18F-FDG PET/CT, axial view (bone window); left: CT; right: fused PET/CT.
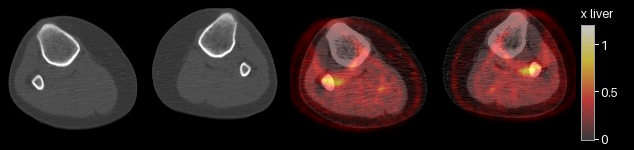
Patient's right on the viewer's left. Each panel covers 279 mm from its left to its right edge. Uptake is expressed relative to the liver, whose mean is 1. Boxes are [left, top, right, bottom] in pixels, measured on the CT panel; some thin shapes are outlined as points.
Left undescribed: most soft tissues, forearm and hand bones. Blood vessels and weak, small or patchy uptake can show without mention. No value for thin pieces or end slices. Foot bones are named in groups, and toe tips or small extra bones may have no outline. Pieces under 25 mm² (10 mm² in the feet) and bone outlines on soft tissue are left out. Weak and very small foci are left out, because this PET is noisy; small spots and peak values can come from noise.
The slice passes through the lower legs.
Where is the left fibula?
At [239, 62, 250, 77].
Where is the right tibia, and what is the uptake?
At [36, 23, 79, 67]; mean uptake 0.2 times the liver's.
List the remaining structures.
Right fibula: [31, 74, 43, 90]
Left tibia: [198, 12, 237, 58]; mean uptake 0.2 times the liver's